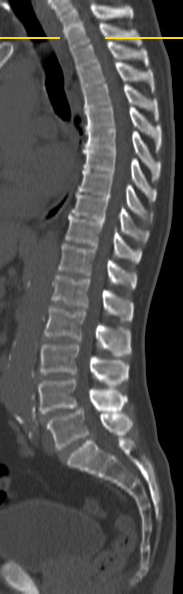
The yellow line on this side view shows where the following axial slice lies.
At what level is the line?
The slice is at T2.
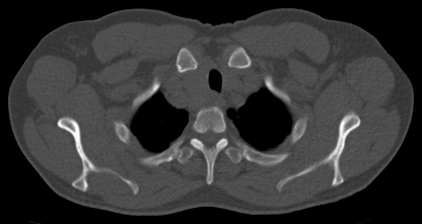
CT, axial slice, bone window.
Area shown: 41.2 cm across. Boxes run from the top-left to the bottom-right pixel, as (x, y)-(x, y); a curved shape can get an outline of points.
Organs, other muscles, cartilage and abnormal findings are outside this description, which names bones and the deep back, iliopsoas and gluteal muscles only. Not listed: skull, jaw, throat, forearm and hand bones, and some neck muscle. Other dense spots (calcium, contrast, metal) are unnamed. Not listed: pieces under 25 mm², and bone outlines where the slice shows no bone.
Structures:
- T2: (194, 107)-(225, 132) and outline (223, 142) (226, 142) (225, 146) (214, 158) (213, 180) (207, 183) (206, 158) (192, 144) (216, 148) (217, 144)
- Part of T3: (226, 147)-(240, 161) and (178, 147)-(193, 161) and (190, 139)-(200, 143) and (218, 139)-(226, 143)
- Left rib 1: (266, 77)-(290, 103)
- Left rib 2: (292, 119)-(305, 141)
- Left rib 3: outline (237, 141) (263, 154) (272, 156) (286, 154) (286, 157) (273, 164) (247, 160)
- Right rib 1: (132, 81)-(159, 109)
- Right rib 2: (115, 122)-(129, 143)
- Right rib 3: outline (181, 139) (176, 155) (171, 160) (157, 164) (144, 163) (141, 160) (153, 158) (163, 153)
- Sternum: (225, 46)-(232, 52)
- Left clavicle: (228, 47)-(252, 68)
- Right clavicle: (175, 48)-(197, 72)
- Left scapula: outline (349, 111) (358, 115) (360, 123) (345, 139) (339, 160) (342, 182) (331, 185) (333, 171) (326, 164) (293, 178) (280, 188) (286, 174) (299, 172) (331, 151) (336, 143) (339, 123)
- Right scapula: outline (64, 116) (70, 116) (78, 123) (82, 147) (95, 165) (110, 168) (133, 182) (135, 192) (117, 175) (107, 171) (90, 173) (85, 191) (72, 184) (81, 173) (82, 164) (73, 137) (57, 125)
- Left paraspinal muscles: (215, 156)-(242, 181)
- Right paraspinal muscles: (175, 154)-(205, 180)